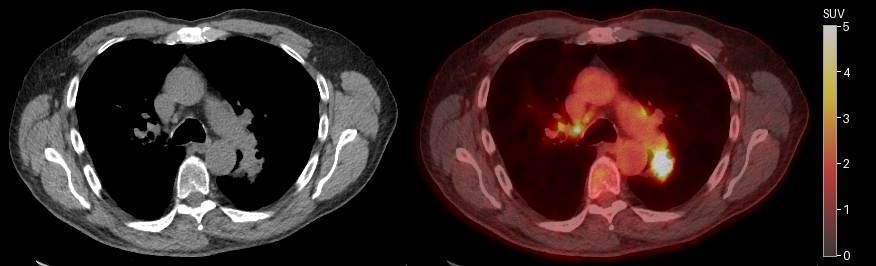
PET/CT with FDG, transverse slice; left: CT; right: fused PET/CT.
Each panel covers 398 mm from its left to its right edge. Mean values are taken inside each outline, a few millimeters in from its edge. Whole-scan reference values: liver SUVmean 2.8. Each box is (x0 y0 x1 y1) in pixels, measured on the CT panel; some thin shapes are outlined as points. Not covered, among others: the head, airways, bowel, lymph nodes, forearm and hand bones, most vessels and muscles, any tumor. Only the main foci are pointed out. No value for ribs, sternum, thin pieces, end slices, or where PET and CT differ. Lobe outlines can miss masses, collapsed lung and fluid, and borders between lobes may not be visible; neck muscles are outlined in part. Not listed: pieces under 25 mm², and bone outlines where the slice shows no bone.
Thoracic level.
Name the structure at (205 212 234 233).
Left paraspinal muscles, mean SUV 0.9.
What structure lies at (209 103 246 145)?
Pulmonary artery, mean SUV 2.1, below the liver.
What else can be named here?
Lower lobe of the right lung: (108 148 184 218); mean SUV 0.5, well below the liver
Lower lobe of the left lung: (217 145 310 208); mean SUV 0.5, well below the liver
Right paraspinal muscles: (168 216 195 241); mean SUV 0.9
Upper lobe of the left lung: (188 38 319 150); mean SUV 0.4, well below the liver
Sternum: (173 28 208 42)
Right ribs: (98 38 122 54) and (67 78 77 108) and (71 131 83 154) and (85 167 100 196) and outline 177,202 171,221 160,230 142,230 127,224 157,221 166,216
Upper lobe of the right lung: (75 40 184 187); mean SUV 0.5, well below the liver
Aorta: (165 68 204 104) and (206 142 236 174); mean SUV 2.0, below the liver
Left scapula: outline 347,129 354,130 355,135 341,146 333,171 322,184 318,194 314,196 319,182 331,170 338,141 341,134
Left ribs: (283 46 304 63) and (317 77 328 101) and (318 117 327 140) and (297 157 316 190) and (221 207 269 221)
Vertebra: (177 159 208 197) and (179 201 214 221); mean SUV 2.1
Right scapula: outline 48,148 55,150 65,162 74,190 88,206 82,204 71,191 65,169 46,157 45,150
A focus of increased uptake lies in the chest, left of the midline, next to the lower lobe of the left lung, at (241 149 260 177); peak above the display maximum of SUV 5.